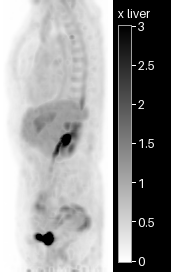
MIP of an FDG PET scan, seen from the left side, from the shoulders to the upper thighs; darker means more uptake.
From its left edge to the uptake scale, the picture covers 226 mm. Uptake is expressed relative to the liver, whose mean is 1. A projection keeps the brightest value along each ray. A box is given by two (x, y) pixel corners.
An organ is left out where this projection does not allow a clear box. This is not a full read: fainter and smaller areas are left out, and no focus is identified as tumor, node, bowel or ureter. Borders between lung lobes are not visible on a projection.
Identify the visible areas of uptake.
| Structure | Location | Uptake |
|---|---|---|
| liver | (18, 97)-(89, 162) | projected value about 1.0 x the liver's mean |
| urinary bladder | (32, 231)-(55, 247) | peak above 3 times the liver's mean, the top of the scale |
| kidney region | (50, 119)-(83, 160) | peak above 3 times the liver's mean, the top of the scale |